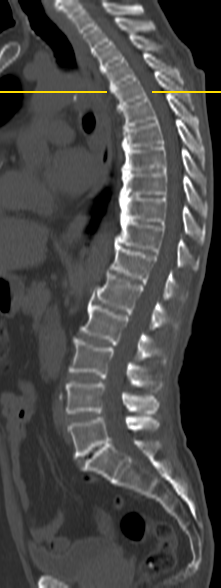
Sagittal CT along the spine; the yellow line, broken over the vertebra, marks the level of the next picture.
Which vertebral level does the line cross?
The slice is at T5.
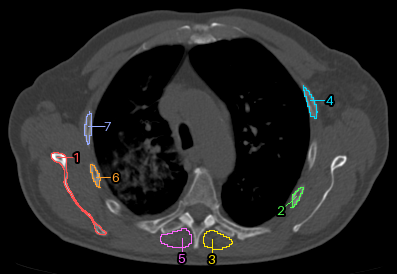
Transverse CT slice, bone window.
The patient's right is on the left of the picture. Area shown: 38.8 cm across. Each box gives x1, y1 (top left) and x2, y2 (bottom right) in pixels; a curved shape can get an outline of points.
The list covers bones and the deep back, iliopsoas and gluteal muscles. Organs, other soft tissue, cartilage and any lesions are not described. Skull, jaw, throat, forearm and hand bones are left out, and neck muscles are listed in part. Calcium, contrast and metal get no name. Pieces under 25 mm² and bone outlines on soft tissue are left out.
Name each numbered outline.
1: right scapula
2: left 5th rib
3: left deep back muscles
4: left 3rd rib
5: right deep back muscles
6: right 4th rib
7: right 3rd rib
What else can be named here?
T5 vertebra: x1=184 y1=169 x2=217 y2=207 and x1=185 y1=222 x2=213 y2=247
Part of T6: x1=161 y1=213 x2=192 y2=234 and x1=216 y1=227 x2=233 y2=235 and x1=204 y1=215 x2=213 y2=223
Left 4th rib: x1=307 y1=142 x2=316 y2=169
Left 6th rib: outline 217,204 220,215 235,225 243,228 268,228 268,230 239,238 232,229 219,222 214,212
Right 2nd rib: x1=133 y1=44 x2=146 y2=53
Right 5th rib: x1=106 y1=201 x2=120 y2=213
Right 6th rib: outline 181,201 183,208 180,213 172,220 163,222 156,232 150,232 138,226 140,222 154,221 171,214 178,208
Sternum: x1=184 y1=24 x2=215 y2=43
Left scapula: outline 338,155 344,155 346,161 334,171 332,187 313,214 296,230 293,230 296,224 313,211 329,187 330,165